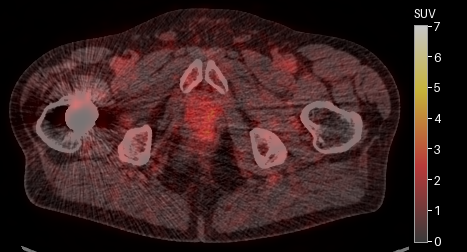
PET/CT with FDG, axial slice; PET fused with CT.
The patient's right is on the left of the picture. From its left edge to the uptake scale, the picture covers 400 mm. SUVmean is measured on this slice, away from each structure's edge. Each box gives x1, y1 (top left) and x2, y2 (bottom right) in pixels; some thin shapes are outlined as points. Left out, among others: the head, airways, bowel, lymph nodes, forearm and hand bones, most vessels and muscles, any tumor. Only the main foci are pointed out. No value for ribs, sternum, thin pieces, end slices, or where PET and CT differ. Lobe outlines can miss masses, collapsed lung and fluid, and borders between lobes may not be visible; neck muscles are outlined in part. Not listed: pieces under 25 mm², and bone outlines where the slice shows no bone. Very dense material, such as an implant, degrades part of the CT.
The slice passes through the pelvis.
Structures:
Left gluteus maximus: x1=218 y1=162 x2=363 y2=229; SUVmean about 0.6
Right gluteus maximus: x1=45 y1=162 x2=186 y2=227; SUVmean about 0.6
Left iliopsoas: x1=298 y1=76 x2=323 y2=98; SUVmean about 0.7
Left ischium: x1=250 y1=127 x2=284 y2=167; SUVmean about 1.1
Left pubic bone: x1=205 y1=59 x2=228 y2=95; SUVmean about 1.2
Right hip bone: x1=118 y1=125 x2=151 y2=164; SUVmean about 1.1
Right pubic body: x1=179 y1=59 x2=201 y2=94; SUVmean about 1.5
Left femur: x1=300 y1=100 x2=362 y2=153; SUVmean about 0.5
Right femur: x1=36 y1=96 x2=97 y2=152; SUVmean about 0.4